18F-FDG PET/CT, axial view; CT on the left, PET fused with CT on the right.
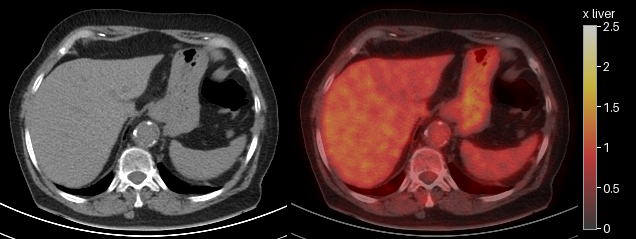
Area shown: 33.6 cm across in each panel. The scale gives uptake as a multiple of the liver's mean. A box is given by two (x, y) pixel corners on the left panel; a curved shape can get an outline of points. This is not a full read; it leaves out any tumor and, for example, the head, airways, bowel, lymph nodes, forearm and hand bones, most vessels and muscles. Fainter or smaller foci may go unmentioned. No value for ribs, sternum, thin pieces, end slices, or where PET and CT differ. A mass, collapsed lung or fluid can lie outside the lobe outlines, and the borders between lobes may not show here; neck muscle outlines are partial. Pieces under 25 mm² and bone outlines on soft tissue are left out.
Lower chest and upper abdomen.
| Structure | Location | Uptake |
|---|---|---|
| liver | (31, 55)-(160, 186) | mean uptake on this slice 1.0 times the whole liver's mean |
| left lower lobe | outline (159, 163) (180, 181) (193, 186) (217, 189) (205, 193) (178, 193) (166, 185) (157, 166) | - |
| right lower lobe | outline (110, 173) (112, 176) (106, 188) (92, 195) (70, 193) (59, 186) (70, 190) (86, 189) (103, 180) | - |
| spleen | (169, 135)-(246, 177) | mean uptake 0.8 times the liver's |
| stomach | (156, 48)-(206, 135) | mean uptake 1.0 times the liver's |
| aorta | (133, 121)-(159, 147) | mean uptake 0.8 times the liver's |
| inferior vena cava | (125, 107)-(136, 116) | - |
| left deep back muscles | (142, 191)-(184, 212) | mean uptake 0.3 times the liver's |
| right deep back muscles | (88, 191)-(133, 213) | mean uptake 0.4 times the liver's |
| vertebrae (parts of two levels) | (117, 148)-(158, 191) and (135, 195)-(141, 206) | mean uptake 0.7 times the liver's |
| right ribs | (33, 74)-(42, 91) and (26, 131)-(37, 168) and (108, 174)-(121, 190) and (60, 192)-(84, 202) | - |
| left ribs | (241, 67)-(248, 73) and (255, 96)-(259, 111) and (246, 137)-(256, 161) and (153, 171)-(166, 188) and (190, 190)-(221, 201) | - |